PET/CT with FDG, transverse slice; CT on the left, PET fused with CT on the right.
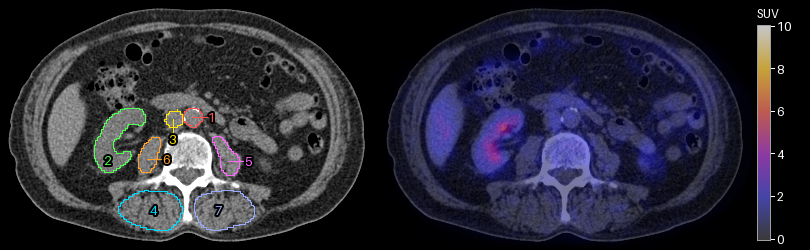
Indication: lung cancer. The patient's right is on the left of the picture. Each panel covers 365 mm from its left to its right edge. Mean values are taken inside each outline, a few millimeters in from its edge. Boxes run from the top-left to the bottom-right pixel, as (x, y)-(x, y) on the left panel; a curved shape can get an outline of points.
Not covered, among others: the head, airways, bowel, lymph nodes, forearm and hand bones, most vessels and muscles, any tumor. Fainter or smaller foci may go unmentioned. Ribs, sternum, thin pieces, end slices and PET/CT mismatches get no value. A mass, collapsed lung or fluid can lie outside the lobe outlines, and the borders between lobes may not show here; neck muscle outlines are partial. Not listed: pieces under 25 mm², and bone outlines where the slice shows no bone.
Abdominal level.
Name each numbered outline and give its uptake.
1: aorta, SUVmean 1.7
2: right kidney, SUVmean 2.6
3: inferior vena cava, SUVmean 1.7
4: right deep back muscles, SUVmean 0.6
5: left psoas, SUVmean 1.1
6: right psoas, SUVmean 1.0
7: left deep back muscles, SUVmean 0.7
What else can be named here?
Left kidney: (260, 159)-(267, 167)
Liver: (47, 83)-(85, 165); SUVmean 2.0
Vertebra: outline (183, 133) (197, 134) (207, 140) (211, 151) (210, 172) (215, 179) (225, 182) (214, 184) (209, 181) (194, 186) (188, 194) (187, 209) (191, 216) (188, 221) (183, 218) (184, 197) (177, 185) (165, 181) (157, 185) (148, 182) (163, 172) (164, 148) (169, 140); SUVmean 1.9
On PET there is increased uptake at (111, 145)-(119, 159) and (121, 124)-(129, 131), in or next to the right kidney (highest among them: peak SUV 5.2 in this picture).